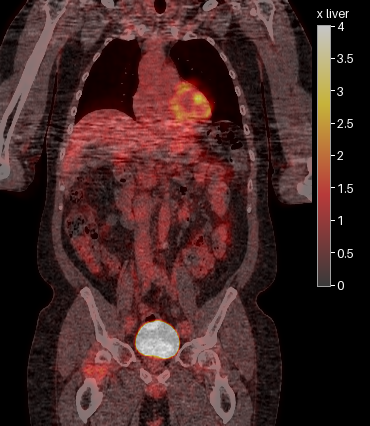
PET/CT with FDG, coronal slice; fused image.
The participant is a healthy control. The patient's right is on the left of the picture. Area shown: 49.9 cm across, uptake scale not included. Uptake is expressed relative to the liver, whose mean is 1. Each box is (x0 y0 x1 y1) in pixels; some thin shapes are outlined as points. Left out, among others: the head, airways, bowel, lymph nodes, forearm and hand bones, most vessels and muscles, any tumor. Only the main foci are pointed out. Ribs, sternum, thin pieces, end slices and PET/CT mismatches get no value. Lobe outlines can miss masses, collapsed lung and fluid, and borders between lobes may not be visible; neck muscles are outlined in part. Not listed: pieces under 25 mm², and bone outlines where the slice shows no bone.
The plane lies in the middle of the trunk.
| Structure | Location | Uptake |
|---|---|---|
| urinary bladder | (138 338 172 358) | peak above 4 times the liver's mean, the top of the scale |
| gallbladder | (86 155 113 169) | mean uptake 0.4 times the liver's |
| right kidney | (105 217 115 226) | - |
| liver | (62 111 178 195) | mean uptake on this slice 0.9 times the whole liver's mean |
| left lower lobe | (222 119 242 128) | - |
| right middle lobe | (75 85 135 122) | mean uptake 0.3 times the liver's |
| left upper lobe | (170 41 240 122) | mean uptake 0.3 times the liver's |
| right upper lobe | (85 41 139 87) | mean uptake 0.2 times the liver's |
| pancreas | (177 168 191 185) and (138 180 154 191) | mean uptake 0.5 times the liver's |
| stomach | (169 141 200 164) | mean uptake 0.9 times the liver's |
| left thyroid lobe | (161 4 173 17) | mean uptake 0.7 times the liver's |
| right thyroid lobe | (146 3 157 18) | - |
| myocardium | outline 183,86 192,86 199,89 209,101 211,116 206,126 199,132 179,134 169,126 165,110 171,114 179,126 185,129 196,127 204,121 204,101 196,93 190,91 189,93 183,93 182,96 174,96 175,89 | mean uptake 1.5 times the liver's |
| right atrium | (131 86 161 129) | mean uptake 1.0 times the liver's |
| left ventricle | (165 92 204 128) | mean uptake 1.6 times the liver's |
| right ventricle | (155 111 174 134) | mean uptake 1.1 times the liver's |
| aorta | (138 50 167 103) and (158 202 170 241) | mean uptake 0.9 times the liver's |
| left iliac artery | outline 163,272 165,272 168,283 171,285 175,296 174,299 169,295 166,290 165,280 162,274 and (182 319 187 327) | - |
| right iliac artery | (141 280 149 296) and (127 315 131 318) | - |
| left iliac vein | (149 266 164 286) | - |
| left external iliac vein | (175 322 187 337) | mean uptake 0.8 times the liver's |
| right common iliac vein | (138 266 148 283) | mean uptake 0.8 times the liver's |
| right iliac vein | (126 318 135 331) | mean uptake 0.9 times the liver's |
| inferior vena cava | (133 196 150 263) | mean uptake 0.8 times the liver's |
| portal and splenic vein | (138 173 153 181) and (172 177 177 181) | - |
| pulmonary artery | (162 66 178 87) | mean uptake 0.9 times the liver's |
| left gluteus medius | (227 302 251 355) | mean uptake 0.3 times the liver's |
| right gluteus medius | (57 302 79 361) | mean uptake 0.4 times the liver's |
| left gluteus minimus | (219 306 234 358) | mean uptake 0.3 times the liver's |
| right gluteus minimus | (80 299 92 342) | mean uptake 0.3 times the liver's |
| left iliopsoas | (174 264 226 336) | mean uptake 0.3 times the liver's |
| right iliopsoas | (92 272 131 337) | mean uptake 0.4 times the liver's |
| left ilium, acetabulum and superior pubic ramus | outline 230,285 236,293 226,307 219,327 215,332 215,343 202,347 196,354 198,358 195,359 194,364 187,366 179,364 175,361 178,351 186,341 199,338 205,333 214,315 222,305 227,288 | mean uptake 0.4 times the liver's |
| left pubic bone | (157 369 168 385) | - |
| right ilium, acetabulum and superior pubic ramus | outline 85,285 89,288 98,317 107,336 117,338 131,348 134,361 130,364 118,364 113,356 110,355 108,348 96,340 96,329 94,328 88,304 80,293 80,290 | mean uptake 0.4 times the liver's |
| right pubic bone | (140 369 150 384) | - |
| left clavicle | (203 0 216 11) and (171 26 177 37) | mean uptake 0.2 times the liver's |
| right clavicle | (101 0 112 8) and (136 25 144 34) | - |
| left femur | (197 348 234 424) | mean uptake 0.3 times the liver's |
| right femur | (76 376 101 422) and (94 348 111 364) | mean uptake 0.3 times the liver's |
| left humerus | (250 0 274 40) and (303 157 311 185) | mean uptake 0.2 times the liver's |
| right humerus | outline 46,0 67,0 67,2 64,11 53,26 42,58 12,129 7,151 9,172 6,178 0,181 0,123 16,90 27,60 43,30 46,21 44,8 | mean uptake 0.2 times the liver's |
| left scapula | (232 1 239 9) | - |
| vertebra | (163 242 167 248) | - |
| right ribs | (120 29 133 39) and (104 37 111 44) and (93 53 98 60) and (82 72 87 80) and (76 91 81 99) and (71 107 75 115) and (68 124 71 132) and (60 148 64 157) and (59 180 62 189) | - |
| left ribs | (183 31 196 39) and (207 37 213 43) and (220 53 226 60) and (229 70 234 77) and (235 86 239 96) and (240 105 243 113) and (244 124 248 134) and (249 151 253 160) and (249 180 251 189) | - |
On PET there is increased uptake at (135 321 178 358), in or next to the urinary bladder (peak above 4 times the liver's mean, the top of the scale). The bladder's uptake reaches beyond its CT outline.